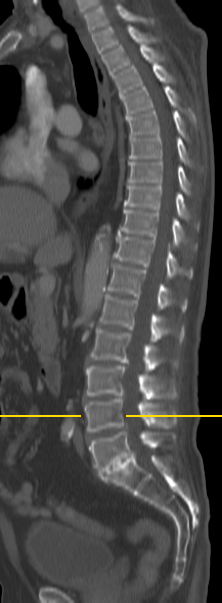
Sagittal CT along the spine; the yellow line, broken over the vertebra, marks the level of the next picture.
The line crosses the L4 vertebral body.
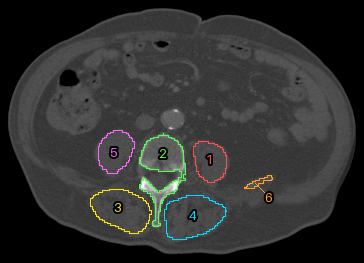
Axial CT, bone window.
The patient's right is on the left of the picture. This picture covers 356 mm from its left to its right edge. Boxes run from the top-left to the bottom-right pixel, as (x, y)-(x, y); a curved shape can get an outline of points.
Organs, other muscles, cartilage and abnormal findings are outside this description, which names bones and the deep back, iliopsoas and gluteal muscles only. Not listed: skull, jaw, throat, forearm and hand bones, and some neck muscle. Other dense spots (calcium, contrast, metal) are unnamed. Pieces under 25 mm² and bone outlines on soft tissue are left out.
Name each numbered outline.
1: left psoas
2: L4 vertebra
3: right deep back muscles
4: left deep back muscles
5: right psoas
6: left ilium